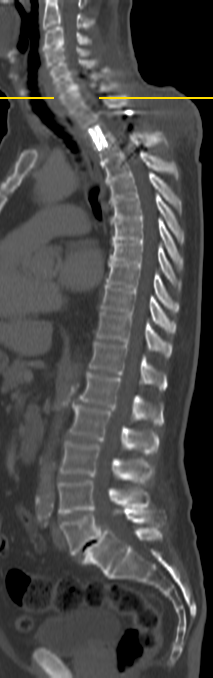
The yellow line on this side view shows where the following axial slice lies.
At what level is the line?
The line runs through the body of C7.
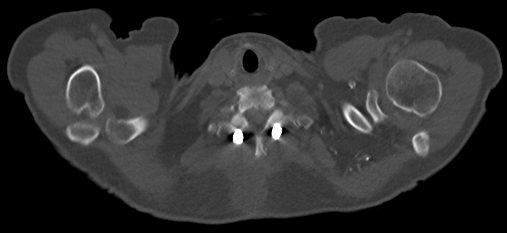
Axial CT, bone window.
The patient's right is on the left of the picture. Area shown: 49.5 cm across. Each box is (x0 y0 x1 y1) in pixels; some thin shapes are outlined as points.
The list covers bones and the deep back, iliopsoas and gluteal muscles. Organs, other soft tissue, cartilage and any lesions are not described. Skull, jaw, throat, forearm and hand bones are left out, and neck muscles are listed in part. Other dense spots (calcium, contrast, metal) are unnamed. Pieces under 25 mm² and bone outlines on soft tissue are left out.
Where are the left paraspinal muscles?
At (269 141 297 165).
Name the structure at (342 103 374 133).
Left clavicle.
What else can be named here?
Left humerus: (385 59 441 116)
Right scapula: (67 113 108 146)
Left rib: (296 116 312 126)
Right paraspinal muscles: (216 144 249 169)
Right clavicle: (105 117 148 142)
C7: (233 87 274 128) and (221 106 234 111) and (281 101 288 105)
Left scapula: (366 91 405 127) and (411 129 429 156)
Right humerus: (65 64 104 119)
Part of C6: (239 86 265 91)
Part of T1: (266 110 297 128) and (216 118 240 135) and (255 135 263 155)